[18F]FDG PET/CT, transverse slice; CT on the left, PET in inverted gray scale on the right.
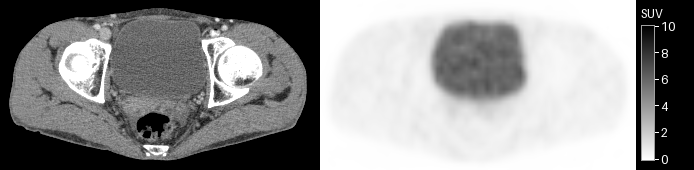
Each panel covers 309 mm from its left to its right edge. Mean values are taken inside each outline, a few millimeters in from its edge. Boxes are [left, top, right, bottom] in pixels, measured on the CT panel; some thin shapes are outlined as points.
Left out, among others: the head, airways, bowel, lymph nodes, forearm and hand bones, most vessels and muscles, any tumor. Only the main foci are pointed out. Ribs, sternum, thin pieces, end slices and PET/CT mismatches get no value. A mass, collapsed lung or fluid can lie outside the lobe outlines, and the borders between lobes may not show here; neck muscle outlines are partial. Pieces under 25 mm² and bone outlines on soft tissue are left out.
Pelvis.
Left external iliac or femoral artery at [221, 25, 228, 30]. Right external iliac or femoral artery: [94, 23, 100, 28]. Left external iliac or femoral vein at [211, 29, 219, 36]. Right external iliac or femoral vein at [100, 28, 110, 39]. The left gluteus maximus is at [181, 105, 296, 152], SUVmean 0.6. Right gluteus maximus outline 17,99 37,109 55,106 82,109 130,140 136,146 136,152 129,155 63,128 23,121 15,110: SUVmean 0.6. Left gluteus medius at [272, 72, 297, 105]. Right gluteus medius [14, 56, 48, 108]: SUVmean 0.7. Left gluteus minimus at [260, 60, 282, 93]. The right gluteus minimus is at [40, 54, 73, 93], SUVmean 0.6. Left iliopsoas, [227, 25, 260, 41], SUVmean 0.6. Right iliopsoas, [54, 20, 96, 39], SUVmean 0.7. Left ilium and acetabulum [201, 37, 248, 107]: SUVmean 0.6. Right ilium and acetabulum, [60, 39, 111, 102], SUVmean 0.6. The coccyx or lowest sacrum is at [144, 145, 166, 153]. Left femur [218, 45, 262, 86]: SUVmean 0.4.
Further areas of uptake in the abdomen or pelvis: [113, 22, 204, 98]; peak SUV 7.0 in this picture.